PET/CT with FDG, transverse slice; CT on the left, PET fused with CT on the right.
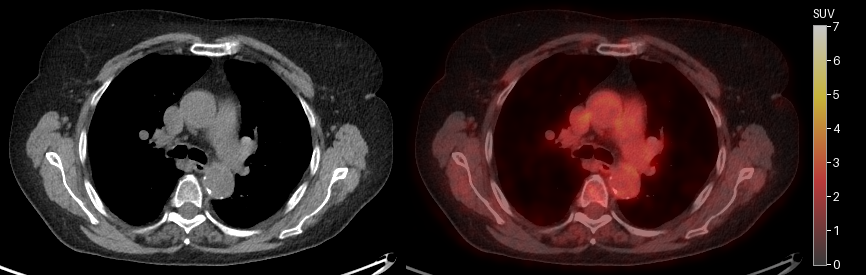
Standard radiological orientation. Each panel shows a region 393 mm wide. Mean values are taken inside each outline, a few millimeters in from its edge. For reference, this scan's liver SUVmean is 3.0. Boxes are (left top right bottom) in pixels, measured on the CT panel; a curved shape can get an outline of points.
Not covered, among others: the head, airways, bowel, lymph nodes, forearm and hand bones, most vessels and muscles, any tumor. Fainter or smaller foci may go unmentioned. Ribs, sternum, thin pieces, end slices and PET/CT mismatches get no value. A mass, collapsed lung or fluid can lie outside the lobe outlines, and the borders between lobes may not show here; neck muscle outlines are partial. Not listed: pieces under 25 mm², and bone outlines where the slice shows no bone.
The slice passes through the chest.
| Structure | Location | Uptake |
|---|---|---|
| left lower lobe | (214 177 288 227) | SUVmean 0.6, well below the liver |
| right lower lobe | (93 163 182 224) | SUVmean 0.5, well below the liver |
| left upper lobe | (226 60 311 192) | SUVmean 0.5, well below the liver |
| right upper lobe | (89 54 209 173) | SUVmean 0.5, well below the liver |
| aorta | (180 91 214 127) and (204 166 234 198) | SUVmean 2.5, below the liver |
| pulmonary artery | (211 109 241 167) | SUVmean 2.4, below the liver |
| left deep back muscles | (192 225 223 244) | SUVmean 1.1 |
| right deep back muscles | (151 225 182 244) | SUVmean 1.2 |
| left scapula | outline 338,168 346,168 346,174 332,183 324,204 303,221 299,232 281,235 284,230 295,227 323,202 333,173 | - |
| right scapula | outline 47,153 57,154 62,164 66,184 96,222 92,222 70,194 63,182 60,169 48,160 | - |
| sternum | (191 43 228 56) | - |
| vertebra | (174 176 201 207) and (169 214 205 231) | SUVmean 2.1 |
| right ribs | (91 82 108 105) and (79 133 85 164) and (86 184 106 216) | - |
| left ribs | (302 102 314 127) and (310 149 318 175) and (285 186 304 213) and (206 209 252 235) | - |